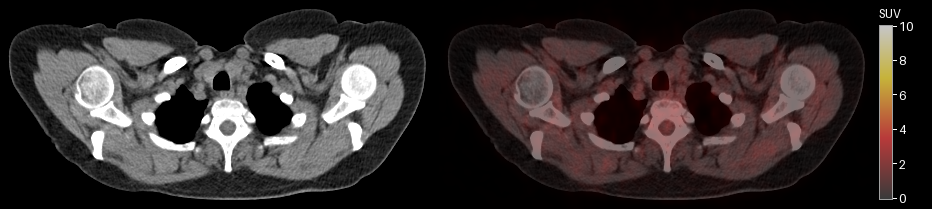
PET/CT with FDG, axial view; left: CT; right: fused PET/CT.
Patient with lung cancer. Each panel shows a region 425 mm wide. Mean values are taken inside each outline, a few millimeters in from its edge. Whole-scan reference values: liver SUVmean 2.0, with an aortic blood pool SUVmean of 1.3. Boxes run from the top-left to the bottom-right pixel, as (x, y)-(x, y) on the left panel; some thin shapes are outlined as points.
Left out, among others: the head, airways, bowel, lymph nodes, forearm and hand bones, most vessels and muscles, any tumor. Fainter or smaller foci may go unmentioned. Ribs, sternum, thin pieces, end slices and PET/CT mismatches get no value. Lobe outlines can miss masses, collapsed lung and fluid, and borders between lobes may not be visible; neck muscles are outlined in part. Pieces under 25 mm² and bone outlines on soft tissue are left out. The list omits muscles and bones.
The slice passes through the thoracic inlet.
Anatomy and uptake:
Upper lobe of the left lung: (248, 84)-(290, 132); mean SUV 0.4, well below the liver
Upper lobe of the right lung: (157, 87)-(205, 142); mean SUV 0.5, well below the liver
Left lobe of the thyroid: (221, 61)-(241, 77)
Right lobe of the thyroid: (204, 61)-(220, 83)